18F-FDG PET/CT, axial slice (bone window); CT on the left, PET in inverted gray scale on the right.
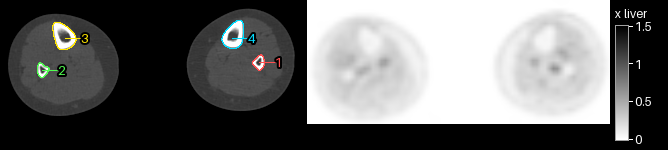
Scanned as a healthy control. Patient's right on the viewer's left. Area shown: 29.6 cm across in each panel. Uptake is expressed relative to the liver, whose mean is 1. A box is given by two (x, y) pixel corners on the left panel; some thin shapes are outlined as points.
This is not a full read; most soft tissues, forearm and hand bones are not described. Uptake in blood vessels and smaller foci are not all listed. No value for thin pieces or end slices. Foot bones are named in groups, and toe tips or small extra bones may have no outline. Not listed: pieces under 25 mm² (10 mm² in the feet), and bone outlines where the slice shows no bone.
Lower legs.
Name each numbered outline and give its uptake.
1: left fibula
2: right fibula
3: right tibia, mean uptake 0.1 times the liver's
4: left tibia, mean uptake 0.1 times the liver's